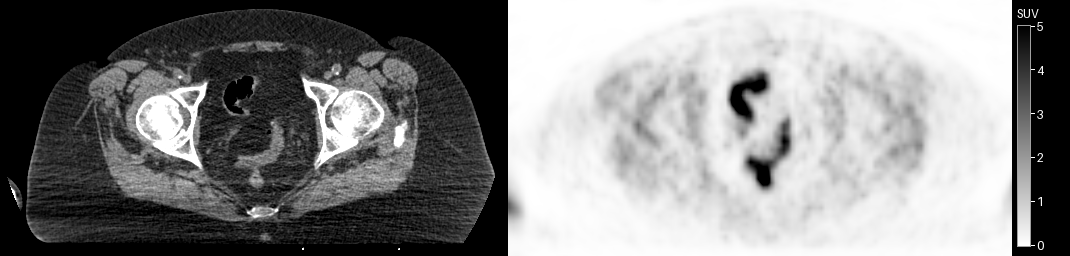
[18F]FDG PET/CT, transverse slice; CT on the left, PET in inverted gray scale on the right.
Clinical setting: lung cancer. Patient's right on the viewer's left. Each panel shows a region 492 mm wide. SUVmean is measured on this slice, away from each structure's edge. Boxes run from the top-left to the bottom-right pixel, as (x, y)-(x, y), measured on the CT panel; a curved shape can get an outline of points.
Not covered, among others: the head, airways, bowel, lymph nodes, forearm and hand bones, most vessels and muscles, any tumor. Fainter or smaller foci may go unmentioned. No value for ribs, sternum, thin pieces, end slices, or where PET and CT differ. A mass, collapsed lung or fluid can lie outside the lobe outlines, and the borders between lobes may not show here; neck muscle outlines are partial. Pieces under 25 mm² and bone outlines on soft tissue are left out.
Pelvic level.
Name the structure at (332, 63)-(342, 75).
Left femoral artery.
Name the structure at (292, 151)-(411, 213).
Left gluteus maximus, SUVmean 0.8.
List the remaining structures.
Right external iliac or femoral artery: (173, 69)-(183, 78)
Left hip bone around the acetabulum: outline (303, 79) (337, 89) (337, 95) (326, 106) (326, 119) (330, 125) (334, 126) (334, 123) (344, 133) (357, 137) (354, 145) (330, 156) (318, 167) (315, 167) (315, 162) (323, 147) (323, 129) (315, 100) (304, 90); SUVmean 1.0
Right gluteus minimus: outline (116, 105) (120, 106) (121, 125) (143, 140) (149, 146) (148, 150) (136, 144) (122, 132) (116, 121)
Left femoral vein: (324, 71)-(332, 78)
Right femur: (135, 94)-(183, 142); SUVmean 0.8
Right gluteus maximus: (112, 159)-(235, 219); SUVmean 0.9
Right gluteus medius: (106, 128)-(134, 158); SUVmean 1.5
Left femur: (332, 90)-(386, 138) and (392, 120)-(406, 147); SUVmean 0.7
Right external iliac or femoral vein: (181, 74)-(191, 82)
Coccyx or lowest sacrum: (250, 206)-(275, 216)
Left iliopsoas: (346, 68)-(380, 96); SUVmean 1.1
Right iliopsoas: (138, 69)-(174, 88); SUVmean 1.0
Right hip bone around the acetabulum: (155, 83)-(206, 165); SUVmean 1.2
There is increased uptake at (223, 79)-(257, 116), (242, 161)-(261, 185) and (275, 138)-(279, 144) (highest among them: peak above SUV 5, the top of the scale).